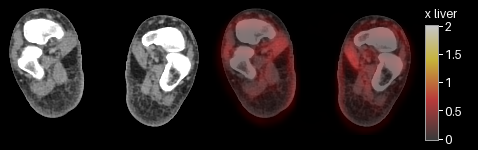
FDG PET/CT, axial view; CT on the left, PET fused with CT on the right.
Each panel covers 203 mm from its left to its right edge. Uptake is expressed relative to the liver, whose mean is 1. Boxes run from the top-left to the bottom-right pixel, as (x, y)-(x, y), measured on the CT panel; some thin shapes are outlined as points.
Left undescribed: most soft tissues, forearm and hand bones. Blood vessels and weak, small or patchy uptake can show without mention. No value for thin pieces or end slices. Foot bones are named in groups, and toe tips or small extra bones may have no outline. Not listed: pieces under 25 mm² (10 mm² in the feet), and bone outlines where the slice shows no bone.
Ankle or foot level.
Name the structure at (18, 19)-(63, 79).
Right tarsal bones, mean uptake 0.1 times the liver's.
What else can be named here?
Left tarsal bones: (142, 27)-(189, 91); mean uptake 0.1 times the liver's